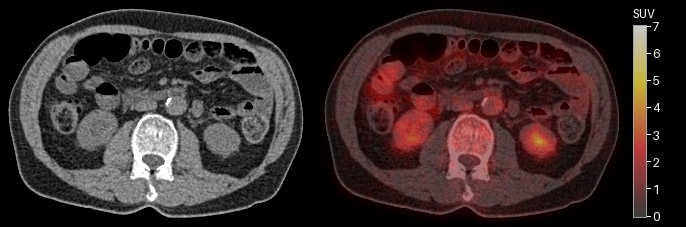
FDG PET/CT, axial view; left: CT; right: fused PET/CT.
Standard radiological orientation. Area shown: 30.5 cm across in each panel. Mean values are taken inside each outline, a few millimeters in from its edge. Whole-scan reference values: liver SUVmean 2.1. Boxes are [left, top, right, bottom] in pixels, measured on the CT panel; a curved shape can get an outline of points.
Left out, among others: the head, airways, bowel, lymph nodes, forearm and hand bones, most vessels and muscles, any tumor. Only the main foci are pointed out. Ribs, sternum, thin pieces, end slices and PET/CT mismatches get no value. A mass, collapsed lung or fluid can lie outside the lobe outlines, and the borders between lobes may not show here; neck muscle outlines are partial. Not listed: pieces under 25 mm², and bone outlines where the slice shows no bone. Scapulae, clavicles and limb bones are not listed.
The slice passes through the abdomen.
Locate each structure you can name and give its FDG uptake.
On this slice:
- Left kidney: [205, 123, 239, 154]; SUVmean 2.6, above the liver
- Right kidney: [77, 111, 116, 147]; SUVmean 2.3, similar to the liver
- Aorta: [165, 97, 187, 114]; SUVmean 1.5, below the liver
- Inferior vena cava: [136, 100, 156, 110]
- Left deep back muscles: [160, 175, 222, 205]; SUVmean 0.6
- Right deep back muscles: [79, 172, 145, 202]; SUVmean 0.5
- Left psoas: [179, 128, 199, 167]; SUVmean 0.5
- Right psoas: [103, 123, 130, 162]; SUVmean 0.6
- Vertebrae (parts of two levels): [130, 116, 177, 179] and [137, 169, 148, 178] and [157, 173, 165, 178] and [146, 186, 156, 199]; SUVmean 1.8